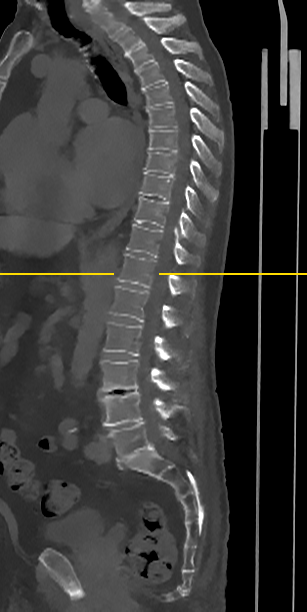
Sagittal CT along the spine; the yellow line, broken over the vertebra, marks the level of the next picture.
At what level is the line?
Level: T12.
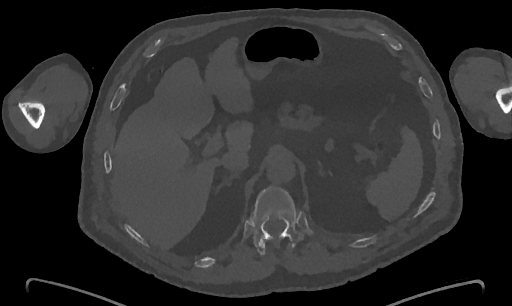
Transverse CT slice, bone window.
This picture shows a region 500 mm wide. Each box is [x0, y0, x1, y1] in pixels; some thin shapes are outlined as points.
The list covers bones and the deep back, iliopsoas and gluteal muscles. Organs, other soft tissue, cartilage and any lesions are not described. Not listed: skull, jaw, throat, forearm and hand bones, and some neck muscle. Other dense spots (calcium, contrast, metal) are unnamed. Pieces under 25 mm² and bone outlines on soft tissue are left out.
Structures:
- T12 vertebra: [251, 187, 302, 254]
- Left 8th rib: [418, 78, 431, 98]
- Left 9th rib: [434, 121, 440, 138]
- Left 10th rib: [412, 193, 434, 219]
- Left 11th rib: [349, 238, 374, 246]
- Left 12th rib: [298, 212, 314, 233]
- Right 8th rib: [109, 84, 125, 111]
- Right 9th rib: [104, 152, 111, 174]
- Right 10th rib: [126, 226, 148, 246]
- Right 11th rib: [195, 258, 214, 266]
- Right 12th rib: [244, 223, 251, 236]
- Left humerus: [496, 83, 511, 113]
- Right humerus: [18, 100, 45, 128]
- Left deep back muscles: [284, 241, 353, 271]
- Right deep back muscles: [201, 247, 273, 280]